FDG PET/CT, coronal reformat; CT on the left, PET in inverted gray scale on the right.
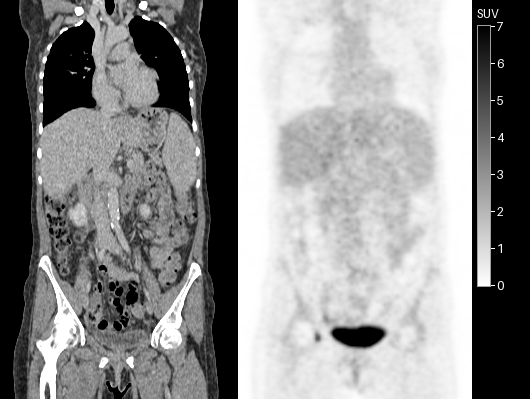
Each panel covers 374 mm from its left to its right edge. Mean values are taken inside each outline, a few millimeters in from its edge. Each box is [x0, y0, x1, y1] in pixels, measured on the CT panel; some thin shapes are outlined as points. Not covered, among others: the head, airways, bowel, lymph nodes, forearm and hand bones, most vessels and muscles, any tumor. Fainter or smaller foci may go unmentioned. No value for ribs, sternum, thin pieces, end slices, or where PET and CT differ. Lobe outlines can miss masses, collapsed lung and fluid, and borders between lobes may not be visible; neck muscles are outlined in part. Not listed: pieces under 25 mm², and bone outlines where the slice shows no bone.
The plane lies in the middle of the trunk.
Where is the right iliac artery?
At [97, 247, 105, 259] and [85, 283, 89, 293].
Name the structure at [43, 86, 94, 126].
Right lower lobe, SUVmean about 0.4, well below the liver.
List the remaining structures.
Pulmonary artery: [110, 43, 129, 59]; SUVmean about 1.7, below the liver
Myocardium: outline 142,66 154,71 157,77 157,91 159,93 152,104 142,108 133,108 126,104 124,100 125,92 132,101 145,101 151,96 151,77 142,70 138,70; SUVmean about 1.3, below the liver
Portal and splenic vein: [127, 159, 132, 168]
Left upper lobe: [129, 17, 188, 98]; SUVmean about 0.5, well below the liver
Liver: [40, 109, 143, 196]; SUVmean about 2.1
Left ilium and acetabulum: outline 193,262 197,264 200,274 190,283 183,298 179,313 180,323 178,327 166,329 160,338 159,336 157,337 157,346 151,346 153,330 185,286; SUVmean about 1.4
Right atrium: [90, 69, 119, 108]; SUVmean about 1.4, below the liver
Left iliopsoas: outline 143,266 156,281 160,294 164,294 168,288 176,285 184,273 187,272 184,286 162,316 157,316 151,298 148,295 and [169, 341, 186, 368]; SUVmean about 0.7
Left pubic bone: [126, 356, 132, 366]
Right ribs: [75, 21, 82, 27] and [60, 28, 67, 33] and [47, 45, 51, 50] and [43, 58, 45, 63] and [40, 73, 42, 78] and [40, 86, 42, 93] and [40, 103, 42, 111] and [40, 124, 42, 132] and [37, 148, 39, 158] and [38, 176, 40, 183]
Right common iliac vein: [97, 238, 106, 248]
Right clavicle: [75, 6, 82, 16]
Left common iliac vein: [107, 236, 121, 254]
Right gluteus minimus: [40, 277, 56, 331]; SUVmean about 0.6
Left iliac artery: [116, 227, 129, 252] and [144, 288, 150, 299]
Right gluteus medius: [32, 272, 46, 334]; SUVmean about 0.6
Left external iliac vein: [146, 300, 152, 314]
Left femur: [160, 328, 181, 347]; SUVmean about 0.7
Right middle lobe: [43, 64, 93, 96]; SUVmean about 0.5, well below the liver
Right upper lobe: [46, 22, 93, 65]; SUVmean about 0.4, well below the liver
Left clavicle: [139, 0, 146, 10]
Left gluteus medius: [191, 277, 202, 327]; SUVmean about 0.7
Left atrium: [122, 62, 136, 89]; SUVmean about 1.3, below the liver
Right femur: [37, 322, 77, 398]; SUVmean about 0.8
Left ribs: [142, 15, 149, 20] and [160, 22, 164, 27] and [174, 37, 178, 44] and [181, 51, 184, 57] and [186, 66, 189, 72] and [189, 81, 192, 89] and [189, 97, 192, 106] and [193, 122, 195, 130] and [195, 148, 198, 154] and [196, 180, 198, 186]
Inferior vena cava: [92, 159, 109, 235] and [99, 107, 112, 119]; SUVmean about 1.6, below the liver
Stomach: [137, 109, 167, 143]; SUVmean about 1.7, below the liver
Right ilium and acetabulum: outline 43,255 48,257 54,280 82,326 84,344 81,344 80,335 78,334 77,336 77,332 72,327 55,325 57,296 49,275 38,265; SUVmean about 1.4
Right pubic bone: [99, 356, 107, 366]
Aorta: [107, 185, 118, 226] and [104, 28, 128, 53] and [110, 69, 120, 80]; SUVmean about 1.8, similar to the liver
Pancreas: [130, 154, 143, 171]; SUVmean about 1.9, similar to the liver
Left kidney: [139, 204, 150, 216]
Urinary bladder: [96, 330, 146, 347]; peak over SUV 7, where the scale ends
Right iliopsoas: [54, 266, 87, 312]; SUVmean about 0.7
Left lower lobe: [153, 97, 190, 121]; SUVmean about 0.3, well below the liver
Spleen: [163, 112, 195, 194]; SUVmean about 1.8, similar to the liver
Right kidney: [68, 202, 86, 226]
Right external iliac vein: [83, 296, 87, 308]
Left gluteus minimus: [183, 288, 194, 331]; SUVmean about 0.7
Left ventricle: [126, 71, 151, 100]; SUVmean about 1.4, below the liver